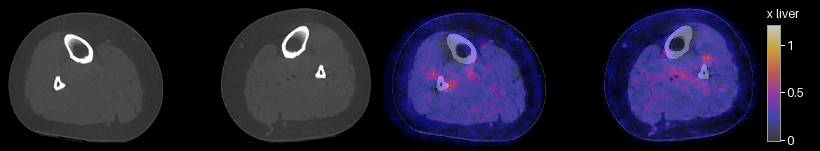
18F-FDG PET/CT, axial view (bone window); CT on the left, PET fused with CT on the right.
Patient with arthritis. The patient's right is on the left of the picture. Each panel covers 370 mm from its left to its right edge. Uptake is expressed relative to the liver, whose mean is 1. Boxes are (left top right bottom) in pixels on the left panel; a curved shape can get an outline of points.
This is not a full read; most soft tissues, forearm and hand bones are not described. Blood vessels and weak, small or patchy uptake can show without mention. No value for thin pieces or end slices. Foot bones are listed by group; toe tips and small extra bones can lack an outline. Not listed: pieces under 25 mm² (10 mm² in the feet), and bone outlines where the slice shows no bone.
The slice passes through the lower legs.
Outlined structures:
Left fibula: (315 64 325 78)
Right fibula: (53 75 64 90)
Left tibia: (282 24 310 58); mean uptake 0.1 times the liver's
Right tibia: (64 33 93 64); mean uptake 0.2 times the liver's